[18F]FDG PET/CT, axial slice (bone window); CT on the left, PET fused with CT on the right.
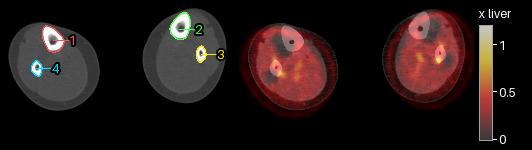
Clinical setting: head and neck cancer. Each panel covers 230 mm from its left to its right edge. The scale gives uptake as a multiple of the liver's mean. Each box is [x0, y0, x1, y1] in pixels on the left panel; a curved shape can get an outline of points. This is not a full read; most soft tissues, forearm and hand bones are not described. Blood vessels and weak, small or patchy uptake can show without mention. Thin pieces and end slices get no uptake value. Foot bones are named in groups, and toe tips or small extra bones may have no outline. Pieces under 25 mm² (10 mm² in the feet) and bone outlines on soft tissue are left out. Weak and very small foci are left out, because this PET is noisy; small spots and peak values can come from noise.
Lower legs.
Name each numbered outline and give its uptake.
1: right tibia, mean uptake 0.2 times the liver's
2: left tibia, mean uptake 0.2 times the liver's
3: left fibula
4: right fibula